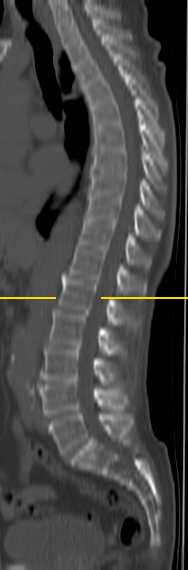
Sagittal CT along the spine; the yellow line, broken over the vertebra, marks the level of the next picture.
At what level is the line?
Level: L1.
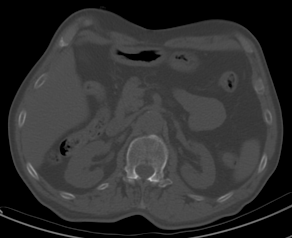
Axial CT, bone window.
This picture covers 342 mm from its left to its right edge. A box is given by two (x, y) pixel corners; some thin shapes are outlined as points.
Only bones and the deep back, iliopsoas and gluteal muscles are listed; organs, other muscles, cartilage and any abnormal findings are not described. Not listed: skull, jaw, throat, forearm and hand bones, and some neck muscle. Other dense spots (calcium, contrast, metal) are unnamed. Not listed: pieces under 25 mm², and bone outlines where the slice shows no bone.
The L1 vertebra is at (123, 135)-(171, 187). The left 9th rib is at (264, 110)-(271, 123). Left 10th rib: (259, 154)-(266, 171). Left 11th rib: (217, 192)-(232, 201). The left 12th rib is at (189, 195)-(203, 199). Right 8th rib at (35, 74)-(45, 87). The right 9th rib is at (18, 110)-(25, 125). The right 10th rib is at (27, 163)-(37, 179). Right 11th rib: (60, 192)-(73, 198). Right 12th rib: (97, 183)-(108, 189). Left deep back muscles: (149, 187)-(204, 219). Right deep back muscles: (79, 187)-(135, 211). The left psoas is at (170, 157)-(174, 171). The right psoas is at (117, 155)-(121, 167).